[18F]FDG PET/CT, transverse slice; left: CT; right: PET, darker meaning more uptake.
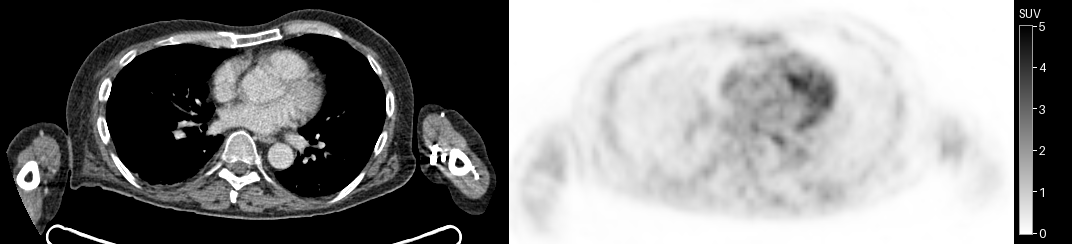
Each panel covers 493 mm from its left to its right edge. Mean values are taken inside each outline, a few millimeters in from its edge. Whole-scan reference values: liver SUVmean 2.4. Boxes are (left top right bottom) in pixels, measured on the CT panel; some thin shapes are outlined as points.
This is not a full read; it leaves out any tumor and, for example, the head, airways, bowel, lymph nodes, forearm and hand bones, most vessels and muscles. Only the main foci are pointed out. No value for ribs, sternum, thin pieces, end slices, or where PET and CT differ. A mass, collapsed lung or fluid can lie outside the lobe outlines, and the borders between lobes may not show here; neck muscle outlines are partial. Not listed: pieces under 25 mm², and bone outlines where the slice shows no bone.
The slice passes through the chest.
[{"structure": "left lower lobe", "location": "(275 125 380 196)", "uptake": "SUVmean 0.8, well below the liver"}, {"structure": "right lower lobe", "location": "(107 108 222 186) and (198 116 210 121)", "uptake": "SUVmean 0.6, well below the liver"}, {"structure": "right middle lobe", "location": "(107 46 219 119)", "uptake": "SUVmean 0.6, well below the liver"}, {"structure": "left upper lobe", "location": "(286 34 385 135)", "uptake": "SUVmean 0.4, well below the liver"}, {"structure": "right upper lobe", "location": "(171 45 231 61)"}, {"structure": "myocardium", "location": "(280 74 325 118)", "uptake": "SUVmean 3.2, above the liver"}, {"structure": "left atrium", "location": "(221 99 294 133)", "uptake": "SUVmean 1.7, below the liver"}, {"structure": "right atrium", "location": "(212 60 239 101)", "uptake": "SUVmean 1.7, below the liver"}, {"structure": "left ventricle", "location": "(275 85 293 105)"}, {"structure": "right ventricle", "location": "(254 50 308 78)", "uptake": "SUVmean 1.9, below the liver"}, {"structure": "aorta", "location": "(240 71 273 102) and (268 143 293 169)", "uptake": "SUVmean 1.7, below the liver"}, {"structure": "left deep back muscles", "location": "(240 185 285 207)", "uptake": "SUVmean 1.1"}, {"structure": "right deep back muscles", "location": "(194 180 228 204)", "uptake": "SUVmean 0.8"}, {"structure": "left humerus", "location": "(448 148 473 175)", "uptake": "SUVmean 0.4"}, {"structure": "right humerus", "location": "(17 161 39 190)", "uptake": "SUVmean 0.7"}, {"structure": "sternum", "location": "(232 29 282 46)"}, {"structure": "vertebrae (parts of two levels)", "location": "(223 131 257 164) and (218 171 259 189) and (231 191 236 201)", "uptake": "SUVmean 1.5"}, {"structure": "right ribs", "location": "(158 37 177 44) and (120 51 134 65) and (100 80 110 101) and (98 117 108 144) and (112 156 139 187) and (207 163 220 174)"}, {"structure": "left ribs", "location": "(332 31 340 38) and (368 57 380 73) and (386 93 393 116) and (374 133 385 155) and (257 161 271 182) and (329 174 362 202)"}]